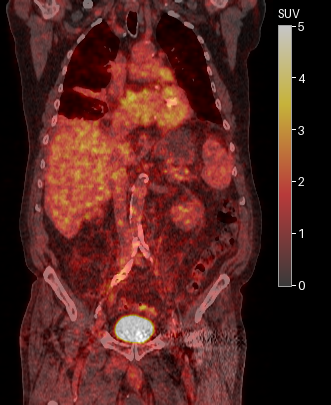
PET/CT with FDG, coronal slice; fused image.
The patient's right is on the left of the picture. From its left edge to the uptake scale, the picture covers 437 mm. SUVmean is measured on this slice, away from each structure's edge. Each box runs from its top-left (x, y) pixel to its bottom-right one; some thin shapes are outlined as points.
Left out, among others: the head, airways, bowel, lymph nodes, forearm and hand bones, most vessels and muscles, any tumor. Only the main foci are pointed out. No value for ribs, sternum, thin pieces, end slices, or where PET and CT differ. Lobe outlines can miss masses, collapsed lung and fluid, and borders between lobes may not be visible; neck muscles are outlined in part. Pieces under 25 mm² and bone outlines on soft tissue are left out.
The plane lies in the middle of the trunk.
[{"structure": "urinary bladder", "location": "(115, 317) to (152, 340)", "uptake": "peak over SUV 5, where the scale ends"}, {"structure": "left kidney", "location": "(171, 202) to (202, 230)", "uptake": "SUVmean about 1.8"}, {"structure": "right kidney", "location": "(88, 208) to (100, 215)"}, {"structure": "liver", "location": "(43, 120) to (114, 237) and (121, 148) to (132, 164)", "uptake": "SUVmean about 2.2"}, {"structure": "right middle lobe", "location": "(59, 94) to (99, 117)", "uptake": "SUVmean about 0.6"}, {"structure": "left upper lobe", "location": "(157, 15) to (221, 123)", "uptake": "SUVmean about 0.5"}, {"structure": "right upper lobe", "location": "(63, 22) to (117, 95)", "uptake": "SUVmean about 0.7"}, {"structure": "pancreas", "location": "(166, 167) to (187, 183)", "uptake": "SUVmean about 1.8"}, {"structure": "spleen", "location": "(201, 139) to (230, 190)", "uptake": "SUVmean about 1.6"}, {"structure": "stomach", "location": "(153, 129) to (194, 166)", "uptake": "SUVmean about 1.0"}, {"structure": "left thyroid lobe", "location": "(137, 9) to (142, 23)"}, {"structure": "myocardium", "location": "outline (167, 84) (180, 86) (191, 105) (190, 117) (175, 126) (162, 126) (154, 121) (172, 120) (177, 118) (183, 111) (180, 96) (177, 93) (174, 91) (166, 91) (164, 93) (162, 91) (162, 88)", "uptake": "SUVmean about 2.1"}, {"structure": "left atrium", "location": "(127, 92) to (160, 115)", "uptake": "SUVmean about 2.4"}, {"structure": "right atrium", "location": "(113, 105) to (136, 123)", "uptake": "SUVmean about 2.0"}, {"structure": "left ventricle", "location": "(154, 92) to (182, 119)", "uptake": "SUVmean about 2.4"}, {"structure": "aorta", "location": "(129, 176) to (146, 237) and (131, 43) to (153, 63)", "uptake": "SUVmean about 1.6"}, {"structure": "left common iliac artery", "location": "(139, 240) to (151, 260)", "uptake": "SUVmean about 1.5"}, {"structure": "left external iliac or femoral artery", "location": "(172, 313) to (177, 323)"}, {"structure": "right iliac artery", "location": "outline (133, 242) (137, 242) (137, 246) (132, 255) (130, 269) (126, 276) (120, 278) (116, 284) (112, 284) (112, 279) (131, 258) and (95, 304) to (100, 316)"}, {"structure": "left external iliac or femoral vein", "location": "(166, 319) to (174, 331)"}, {"structure": "left common iliac vein", "location": "(134, 255) to (143, 267)"}, {"structure": "right external iliac or femoral vein", "location": "(95, 311) to (105, 329)", "uptake": "SUVmean about 1.5"}, {"structure": "right common iliac vein", "location": "(120, 249) to (128, 265)"}, {"structure": "inferior vena cava", "location": "(108, 116) to (137, 248)", "uptake": "SUVmean about 1.7"}, {"structure": "pulmonary artery", "location": "(131, 60) to (161, 80)", "uptake": "SUVmean about 2.1"}, {"structure": "left gluteus medius", "location": "(224, 307) to (230, 320)"}, {"structure": "left gluteus minimus", "location": "(209, 294) to (224, 318)", "uptake": "SUVmean about 0.7"}, {"structure": "right gluteus minimus", "location": "(46, 287) to (59, 314)", "uptake": "SUVmean about 0.7"}, {"structure": "left iliopsoas", "location": "outline (213, 279) (212, 290) (194, 313) (193, 318) (197, 322) (196, 327) (180, 327) (178, 323) (180, 315)", "uptake": "SUVmean about 0.8"}, {"structure": "right iliopsoas", "location": "outline (65, 287) (80, 298) (91, 313) (92, 320) (90, 325) (87, 325) (79, 335) (75, 327) (76, 307) (68, 297) and (64, 337) to (78, 357)", "uptake": "SUVmean about 0.8"}, {"structure": "left ilium", "location": "outline (220, 274) (226, 274) (228, 277) (229, 280) (226, 286) (216, 294) (212, 303) (205, 307) (199, 320) (196, 321) (195, 315) (198, 307) (205, 301)", "uptake": "SUVmean about 0.8"}, {"structure": "left pubic bone", "location": "(134, 336) to (164, 359)", "uptake": "SUVmean about 1.2"}, {"structure": "left hip bone", "location": "(184, 334) to (193, 340)"}, {"structure": "right ilium", "location": "outline (47, 266) (52, 268) (54, 275) (75, 307) (74, 320) (71, 320) (64, 302) (45, 280) (43, 272)", "uptake": "SUVmean about 0.9"}, {"structure": "right pubic bone", "location": "(100, 332) to (132, 359)", "uptake": "SUVmean about 1.2"}, {"structure": "left clavicle", "location": "(175, 0) to (180, 1)"}, {"structure": "right clavicle", "location": "(83, 0) to (91, 8)"}, {"structure": "right femur", "location": "(47, 399) to (57, 404)"}, {"structure": "left humerus", "location": "(210, 0) to (227, 6)", "uptake": "SUVmean about 0.7"}, {"structure": "right humerus", "location": "(34, 0) to (58, 18)", "uptake": "SUVmean about 0.7"}, {"structure": "right ribs", "location": "(91, 19) to (100, 27) and (77, 36) to (83, 42) and (68, 51) to (71, 57) and (62, 67) to (66, 74) and (58, 84) to (62, 91) and (54, 99) to (58, 110) and (51, 116) to (55, 126) and (43, 135) to (47, 143) and (40, 159) to (43, 168) and (37, 180) to (41, 186) and (35, 204) to (38, 211)"}, {"structure": "left ribs", "location": "(167, 11) to (179, 18) and (184, 22) to (193, 27) and (197, 36) to (202, 42) and (204, 52) to (208, 59) and (206, 67) to (210, 74) and (211, 82) to (214, 91) and (215, 99) to (220, 110) and (223, 120) to (228, 128) and (230, 142) to (233, 151) and (232, 167) to (235, 175) and (239, 197) to (243, 203)"}]
There is a focus of increased uptake in the chest, left of the midline, next to the pulmonary artery (peak SUV 3.1 in this picture), at (162, 71) to (170, 78).